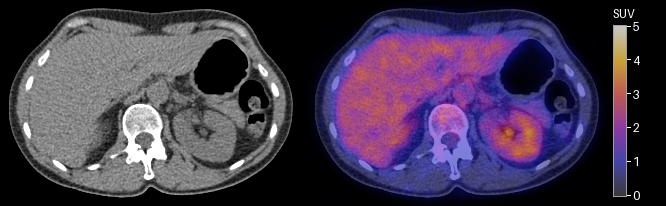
18F-FDG PET/CT, transverse slice; CT on the left, PET fused with CT on the right.
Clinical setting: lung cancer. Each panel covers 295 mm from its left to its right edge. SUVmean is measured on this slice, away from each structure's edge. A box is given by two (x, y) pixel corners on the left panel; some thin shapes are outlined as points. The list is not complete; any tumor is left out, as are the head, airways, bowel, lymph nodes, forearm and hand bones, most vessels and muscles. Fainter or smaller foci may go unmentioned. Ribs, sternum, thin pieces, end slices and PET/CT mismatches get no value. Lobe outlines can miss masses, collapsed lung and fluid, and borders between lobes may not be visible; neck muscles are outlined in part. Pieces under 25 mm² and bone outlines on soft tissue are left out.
Abdomen.
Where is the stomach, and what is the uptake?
At (191, 37)-(248, 104); SUVmean 0.3, well below the liver.
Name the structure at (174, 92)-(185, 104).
Left adrenal gland.
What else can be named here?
Left ribs: (258, 65)-(267, 74) and (272, 83)-(277, 94) and (271, 123)-(276, 136) and (231, 160)-(244, 168)
Left psoas: (166, 123)-(168, 133)
Right adrenal gland: (108, 97)-(120, 108)
Right ribs: (38, 51)-(48, 64) and (26, 77)-(33, 88) and (23, 121)-(30, 136) and (52, 160)-(65, 170) and (88, 165)-(97, 168)
Left kidney: (174, 112)-(236, 161); SUVmean 2.7, similar to the liver
Right deep back muscles: (78, 160)-(142, 188); SUVmean 0.7
Left deep back muscles: (155, 154)-(216, 185); SUVmean 0.7
Aorta: (146, 81)-(168, 102); SUVmean 1.8, below the liver
Liver: (29, 31)-(220, 167); SUVmean 2.4
Right psoas: (118, 131)-(123, 144)
Vertebrae (parts of two levels): (123, 105)-(163, 162) and (134, 149)-(157, 179); SUVmean 2.0
Inferior vena cava: (112, 81)-(134, 97)